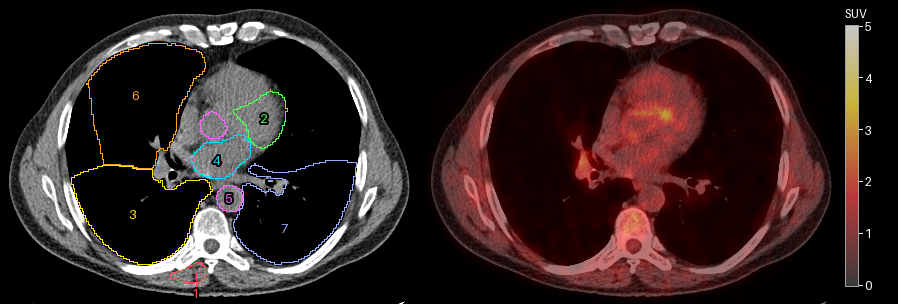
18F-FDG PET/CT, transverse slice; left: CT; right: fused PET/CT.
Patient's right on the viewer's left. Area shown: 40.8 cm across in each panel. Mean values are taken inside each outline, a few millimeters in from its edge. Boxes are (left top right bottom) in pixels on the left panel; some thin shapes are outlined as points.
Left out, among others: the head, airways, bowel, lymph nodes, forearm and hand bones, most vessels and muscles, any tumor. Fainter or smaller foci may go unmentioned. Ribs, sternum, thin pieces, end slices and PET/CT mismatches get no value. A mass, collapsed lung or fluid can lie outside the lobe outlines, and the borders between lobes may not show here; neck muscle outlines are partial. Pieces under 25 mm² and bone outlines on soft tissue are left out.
Chest.
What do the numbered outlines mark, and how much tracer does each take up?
1: right deep back muscles, SUVmean 1.1
2: myocardium, SUVmean 1.3
3: right lower lobe, SUVmean 0.4
4: left atrium, SUVmean 1.3
5: aorta, SUVmean 1.3
6: right middle lobe, SUVmean 0.3
7: left lower lobe, SUVmean 0.4
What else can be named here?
Left upper lobe: (239 38 359 171); SUVmean 0.3
Right upper lobe: (66 85 102 176); SUVmean 0.3
Right atrium: (177 95 198 138); SUVmean 0.9
Left ventricle: (228 114 247 138)
Right ventricle: (203 65 270 108); SUVmean 1.2
Left deep back muscles: (217 263 259 284); SUVmean 0.9
Left scapula: (360 188 376 214)
Right scapula: outline 43,176 50,179 59,212 70,222 71,229 63,224 58,216 54,201 43,189
Sternum: (208 25 232 44)
Vertebrae (parts of two levels): outline 208,208 218,209 224,216 229,231 229,248 249,267 239,268 218,256 197,256 185,267 177,267 180,260 196,247 194,220 200,211 and (205 260 216 268); SUVmean 1.8
Right ribs: (111 37 136 51) and (59 105 70 148) and outline 65,185 72,188 76,204 84,220 82,227 90,239 86,238 71,213 66,201 and outline 190,236 192,247 172,269 134,273 123,268 155,265 168,259 184,246
Left ribs: outline 350,79 358,89 364,105 366,124 360,118 351,94 350,83 348,82 and (356 152 366 190) and outline 342,226 344,230 335,244 304,270 276,273 265,269 299,265 313,256 and (230 237 242 252) and (244 257 252 264)